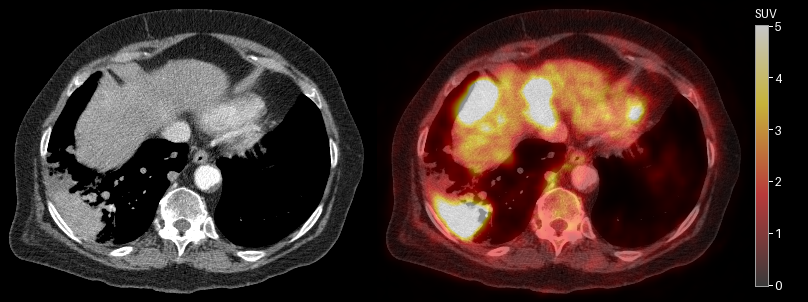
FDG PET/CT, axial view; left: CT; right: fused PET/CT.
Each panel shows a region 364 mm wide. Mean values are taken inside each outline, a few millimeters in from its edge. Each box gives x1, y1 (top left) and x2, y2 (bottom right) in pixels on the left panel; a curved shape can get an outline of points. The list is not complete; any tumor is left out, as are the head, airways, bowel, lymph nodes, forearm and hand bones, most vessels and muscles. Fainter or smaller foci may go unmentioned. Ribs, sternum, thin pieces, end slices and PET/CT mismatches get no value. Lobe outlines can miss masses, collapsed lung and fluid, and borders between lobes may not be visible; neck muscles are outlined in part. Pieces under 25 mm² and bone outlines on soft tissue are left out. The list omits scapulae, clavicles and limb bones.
Lower chest and upper abdomen.
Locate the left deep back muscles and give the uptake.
At x1=186 y1=243 x2=231 y2=270; SUVmean about 1.0.
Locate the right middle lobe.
At x1=87 y1=73 x2=99 y2=81.
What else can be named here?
Right deep back muscles: x1=126 y1=240 x2=174 y2=267; SUVmean about 0.8
Vertebrae (parts of two levels): x1=160 y1=188 x2=206 y2=233 and outline 160,233 172,233 180,237 186,234 196,234 197,236 203,234 203,238 197,241 192,239 187,242 180,253 177,243 172,239 163,238; SUVmean about 2.3
Liver: x1=76 y1=59 x2=226 y2=169; SUVmean about 2.8
Right ribs: x1=67 y1=80 x2=80 y2=95 and x1=41 y1=128 x2=49 y2=155 and x1=49 y1=203 x2=80 y2=242 and x1=112 y1=247 x2=131 y2=255
Inferior vena cava: x1=161 y1=120 x2=189 y2=142; SUVmean about 1.9, below the liver
Myocardium: x1=240 y1=126 x2=260 y2=149
Left ribs: x1=306 y1=90 x2=320 y2=109 and x1=329 y1=140 x2=336 y2=167 and x1=290 y1=207 x2=320 y2=241 and x1=204 y1=218 x2=216 y2=236 and x1=237 y1=251 x2=263 y2=261
Right ventricle: x1=204 y1=96 x2=263 y2=127
Left lower lobe: x1=215 y1=99 x2=329 y2=246; SUVmean about 0.3, well below the liver
Aorta: x1=195 y1=165 x2=220 y2=190; SUVmean about 1.6, below the liver
Right lower lobe: x1=97 y1=139 x2=186 y2=243 and outline 90,80 95,80 94,90 75,119 73,142 63,149 66,158 73,155 77,163 94,172 95,176 73,192 71,189 80,181 72,177 75,172 70,173 68,165 59,170 60,160 49,161 53,153 48,150 49,141 70,96 and x1=96 y1=196 x2=102 y2=202; SUVmean about 0.8, well below the liver
A focus of increased uptake lies in the chest, right of the midline, next to the liver and the right lower lobe, at x1=81 y1=80 x2=120 y2=123; peak over SUV 5, where the scale ends. Focal uptake in the chest, right of the midline, next to the right lower lobe and a right rib, at x1=61 y1=201 x2=111 y2=237: peak over SUV 5, where the scale ends. Focal uptake at the edge of the right ventricle, at x1=252 y1=107 x2=263 y2=119: peak over SUV 5, where the scale ends.
There is increased uptake at x1=146 y1=78 x2=177 y2=126 (peak over SUV 5, where the scale ends).